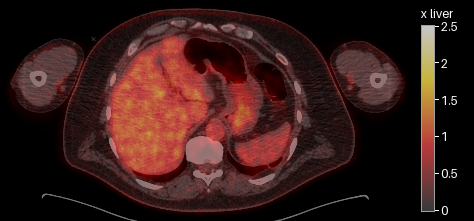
PET/CT with FDG, axial view; PET fused with CT.
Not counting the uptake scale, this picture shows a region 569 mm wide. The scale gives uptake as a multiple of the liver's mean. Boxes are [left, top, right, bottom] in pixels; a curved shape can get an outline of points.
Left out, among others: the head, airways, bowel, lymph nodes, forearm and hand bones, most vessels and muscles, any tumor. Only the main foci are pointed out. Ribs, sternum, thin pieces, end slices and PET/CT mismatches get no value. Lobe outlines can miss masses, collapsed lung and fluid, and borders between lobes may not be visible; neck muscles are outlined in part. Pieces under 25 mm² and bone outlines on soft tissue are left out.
Level of the lung bases and upper abdomen.
Liver [111, 35, 216, 172]: here 1.0 times the whole liver's mean. Lower lobe of the left lung: outline 226,152 236,162 247,167 261,166 281,156 281,158 275,166 263,172 246,174 234,167 226,156. Lower lobe of the right lung at outline 185,156 184,168 168,180 155,181 135,172 154,175 164,174 177,168. Spleen, [234, 123, 289, 163], about 0.7 x liver. The stomach with its contents is at [186, 38, 263, 134], about 0.5 x liver. The aorta is at [206, 123, 224, 139], about 0.8 x liver. The IVC is at [187, 118, 194, 125]. Portal or splenic vein at [175, 89, 182, 99]. Left paraspinal muscles [212, 175, 248, 193]: about 0.2 x liver. The right paraspinal muscles are at [166, 178, 204, 197], about 0.2 x liver. The left humerus is at [370, 73, 386, 87], about 0.2 x liver. Right humerus, [30, 71, 46, 86], about 0.2 x liver. Sternum: [205, 24, 214, 28]. Vertebra at [191, 138, 219, 164] and [193, 172, 221, 183]. Right ribs at [129, 44, 136, 54] and [110, 73, 115, 85] and [107, 106, 109, 119] and [109, 137, 117, 156] and [135, 179, 162, 189]. The left ribs are at [276, 54, 287, 64] and [294, 81, 300, 92] and [298, 111, 300, 121] and [288, 138, 297, 159] and [249, 173, 274, 183].